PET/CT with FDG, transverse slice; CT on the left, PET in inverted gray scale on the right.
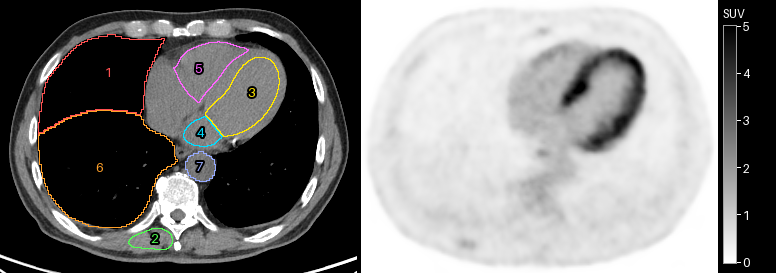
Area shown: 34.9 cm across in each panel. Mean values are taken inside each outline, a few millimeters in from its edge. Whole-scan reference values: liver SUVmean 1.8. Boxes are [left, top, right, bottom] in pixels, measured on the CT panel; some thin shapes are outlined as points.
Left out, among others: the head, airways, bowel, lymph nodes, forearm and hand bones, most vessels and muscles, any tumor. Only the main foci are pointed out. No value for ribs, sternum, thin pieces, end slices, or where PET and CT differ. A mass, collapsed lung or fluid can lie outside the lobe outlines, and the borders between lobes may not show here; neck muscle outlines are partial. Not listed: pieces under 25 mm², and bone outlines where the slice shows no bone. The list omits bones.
Chest.
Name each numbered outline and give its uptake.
1: right middle lobe, SUVmean about 0.3, well below the liver
2: right deep back muscles, SUVmean about 0.7
3: left ventricle, SUVmean about 1.9, similar to the liver
4: left atrium, SUVmean about 1.4, below the liver
5: right ventricle, SUVmean about 1.7, similar to the liver
6: right lower lobe, SUVmean about 0.5, well below the liver
7: aorta, SUVmean about 1.4, below the liver
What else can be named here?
Left lower lobe: [205, 136, 314, 227]; SUVmean about 0.6, well below the liver
Left upper lobe: outline 255,31 284,42 308,70 317,102 314,155 284,135 266,137 276,125 272,122 287,97 289,73 274,49 260,41 242,38; SUVmean about 0.4, well below the liver
Myocardium: outline 254,49 271,51 280,58 288,77 287,92 278,114 261,133 246,142 232,144 224,137 248,130 272,106 280,84 275,63 268,57 254,56 241,65 228,87 204,112 201,100 234,60; SUVmean about 4.0, well above the liver
Right atrium: [144, 66, 197, 134]; SUVmean about 1.4, below the liver
Inferior vena cava: [147, 115, 156, 130]
Left deep back muscles: [182, 229, 231, 251]; SUVmean about 0.7